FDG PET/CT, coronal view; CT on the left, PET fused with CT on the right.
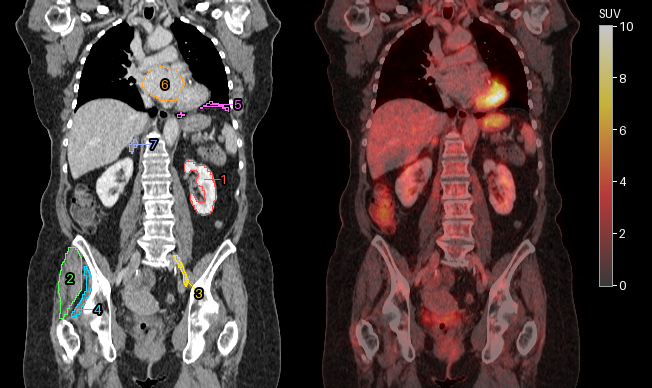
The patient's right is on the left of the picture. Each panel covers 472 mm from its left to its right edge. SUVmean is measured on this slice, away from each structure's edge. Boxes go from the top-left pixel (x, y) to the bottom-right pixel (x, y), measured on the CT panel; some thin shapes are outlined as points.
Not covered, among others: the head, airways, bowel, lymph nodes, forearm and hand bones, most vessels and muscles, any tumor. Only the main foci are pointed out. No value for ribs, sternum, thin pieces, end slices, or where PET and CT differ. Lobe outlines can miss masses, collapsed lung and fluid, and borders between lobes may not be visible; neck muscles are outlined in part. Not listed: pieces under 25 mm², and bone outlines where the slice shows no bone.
The plane lies in the middle of the trunk.
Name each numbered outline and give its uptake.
1: left kidney, SUVmean about 3.2
2: right gluteus medius, SUVmean about 0.9
3: left iliac artery
4: right gluteus minimus, SUVmean about 1.0
5: left lower lobe
6: left atrium, SUVmean about 1.8
7: right adrenal gland
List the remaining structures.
Right kidney: (96, 157) to (132, 207); SUVmean about 2.7
Liver: (68, 99) to (137, 179); SUVmean about 2.6
Right lower lobe: (75, 88) to (142, 110) and (149, 109) to (155, 115); SUVmean about 0.6
Right middle lobe: (79, 71) to (134, 89); SUVmean about 0.5
Left upper lobe: (171, 19) to (228, 106); SUVmean about 0.7
Right upper lobe: (82, 22) to (132, 72); SUVmean about 0.5
Pancreas: (192, 135) to (205, 143); SUVmean about 1.6
Spleen: (222, 124) to (236, 155); SUVmean about 2.3
Stomach: (181, 114) to (210, 132); SUVmean about 4.8
Right thyroid lobe: (139, 2) to (141, 10)
Myocardium: (175, 81) to (207, 111); SUVmean about 6.7
Left ventricle: (177, 84) to (196, 102); SUVmean about 4.4
Aorta: (147, 30) to (171, 50) and (162, 118) to (177, 145); SUVmean about 2.0
Right iliac artery: (115, 266) to (128, 284)
Left iliac vein: (166, 253) to (175, 269)
Left external iliac vein: (178, 279) to (184, 293)
Right iliac vein: (123, 251) to (139, 284); SUVmean about 2.1
Inferior vena cava: (134, 112) to (147, 136) and (142, 96) to (152, 108); SUVmean about 1.9
Portal and splenic vein: (206, 135) to (212, 140)
Pulmonary artery: (138, 47) to (176, 70); SUVmean about 1.8
Left gluteus medius: (220, 253) to (243, 320); SUVmean about 1.0
Left gluteus minimus: (213, 277) to (226, 316); SUVmean about 1.0
Left psoas: (171, 169) to (191, 261); SUVmean about 1.2
Left iliopsoas: outline (213, 249) (216, 249) (216, 252) (212, 260) (207, 264) (203, 273) (191, 284) (188, 278) (189, 272) (194, 269) (195, 264) (206, 253); SUVmean about 1.0
Right iliopsoas: outline (138, 172) (140, 172) (138, 176) (140, 207) (134, 243) (127, 260) (118, 268) (116, 275) (110, 282) (100, 271) (92, 254) (92, 247) (99, 251) (114, 270) (117, 269) (122, 217) (129, 203) (133, 182); SUVmean about 1.3
Left ilium, acetabulum and ischium: outline (225, 240) (229, 240) (235, 248) (233, 252) (227, 254) (219, 262) (212, 274) (210, 286) (208, 287) (212, 299) (217, 304) (217, 312) (211, 312) (205, 317) (207, 319) (207, 329) (201, 336) (203, 339) (201, 351) (193, 361) (185, 363) (182, 359) (181, 351) (188, 342) (188, 311) (192, 285) (204, 273); SUVmean about 1.2
Right ilium, acetabulum and ischium: outline (77, 234) (85, 240) (93, 260) (109, 285) (110, 340) (116, 354) (111, 361) (106, 359) (98, 334) (91, 327) (90, 322) (93, 317) (84, 310) (84, 304) (92, 290) (92, 276) (86, 259) (82, 256) (78, 247) (72, 243); SUVmean about 1.2
Left clavicle: (197, 2) to (207, 10)
Right clavicle: (97, 6) to (106, 14)
Left femur: (217, 321) to (237, 355); SUVmean about 0.5
Right femur: (56, 319) to (78, 361) and (85, 313) to (94, 321); SUVmean about 0.5
Left humerus: (231, 4) to (248, 21); SUVmean about 0.5
Right humerus: (45, 6) to (70, 33); SUVmean about 0.7
Left scapula: (223, 11) to (241, 35) and (212, 9) to (221, 18); SUVmean about 0.9
Right scapula: (60, 19) to (74, 35) and (56, 0) to (68, 6) and (81, 13) to (88, 20); SUVmean about 0.9
Vertebrae (parts of 7 levels): (147, 133) to (158, 138) and (144, 141) to (166, 156) and (142, 161) to (169, 177) and (142, 182) to (170, 198) and (145, 201) to (172, 216) and (143, 221) to (174, 239) and (138, 242) to (172, 265); SUVmean about 2.5
Right ribs: (112, 19) to (120, 25) and (98, 30) to (103, 36) and (86, 45) to (91, 50) and (81, 58) to (85, 63) and (76, 71) to (80, 78) and (74, 84) to (78, 91) and (72, 99) to (76, 108) and (68, 120) to (70, 128) and (64, 139) to (67, 145) and (63, 165) to (66, 171)
Left ribs: (180, 17) to (188, 21) and (197, 26) to (204, 33) and (211, 37) to (216, 44) and (219, 51) to (224, 57) and (225, 66) to (228, 72) and (228, 81) to (231, 89) and (228, 99) to (232, 108) and (233, 120) to (237, 128) and (238, 139) to (240, 147) and (239, 161) to (241, 168) and (237, 189) to (238, 194)
Increased uptake in or close to the left kidney lies at (202, 176) to (210, 186) and (202, 199) to (207, 205); brightest of these: peak SUV 4.9 in this picture. On PET there is increased uptake at (106, 167) to (111, 173) and (106, 186) to (113, 194), in or next to the right kidney (highest among them: peak SUV 4.8 in this picture).
There is increased uptake outside the named organs at (78, 199) to (90, 220) (peak SUV 5.2 in this picture). Uptake is also increased at (145, 313) to (154, 321) (peak SUV 4.5 in this picture).